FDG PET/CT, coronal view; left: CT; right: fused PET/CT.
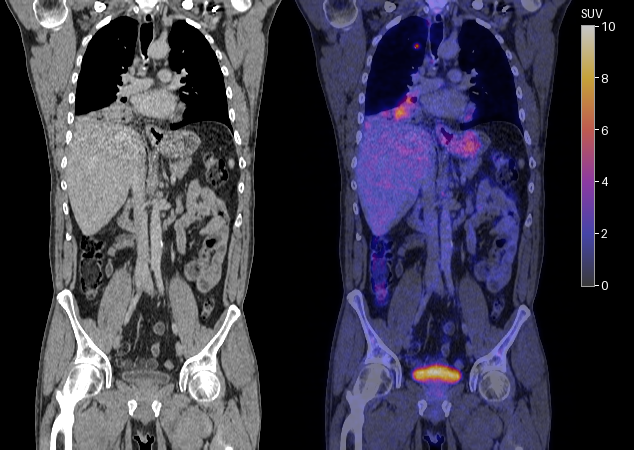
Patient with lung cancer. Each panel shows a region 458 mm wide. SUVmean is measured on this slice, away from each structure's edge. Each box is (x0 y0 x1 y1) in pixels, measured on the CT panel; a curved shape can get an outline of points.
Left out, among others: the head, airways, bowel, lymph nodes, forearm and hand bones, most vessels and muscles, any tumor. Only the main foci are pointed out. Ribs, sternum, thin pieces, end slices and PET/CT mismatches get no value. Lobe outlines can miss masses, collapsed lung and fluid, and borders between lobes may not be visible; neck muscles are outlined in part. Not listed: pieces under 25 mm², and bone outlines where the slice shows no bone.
The plane lies in the middle of the trunk.
On this slice:
- Urinary bladder: (122 369 168 383); peak SUV 9.9 in this picture
- Liver: (66 120 135 233) and (143 148 144 160); SUVmean about 2.4
- Left lower lobe: (170 109 231 130); SUVmean about 0.4, well below the liver
- Right middle lobe: (75 92 116 121); SUVmean about 0.9, well below the liver
- Left upper lobe: (168 21 226 111); SUVmean about 0.5, well below the liver
- Right upper lobe: (75 17 135 100); SUVmean about 0.6 outside the focus, well below the liver
- Pancreas: (169 157 191 177); SUVmean about 1.7, below the liver
- Stomach: (159 129 199 158); SUVmean about 3.3; in or next to it: peak SUV 5.2 in this picture
- Left atrium: (135 88 174 117); SUVmean about 1.4, below the liver
- Aorta: (150 199 162 267) and (148 41 168 59); SUVmean about 1.6, below the liver
- Left common iliac artery: (154 268 163 293); SUVmean about 1.4, below the liver
- Left iliac artery: (172 322 177 335)
- Right iliac artery: outline 142,285 143,288 132,312 126,323 123,323 131,298
- Right common iliac artery: (147 272 149 275)
- Left iliac vein: (145 276 152 293)
- Left external iliac vein: (175 341 181 355)
- Right common iliac vein: (135 276 143 290)
- Right iliac vein: (113 336 119 348)
- Inferior vena cava: (131 133 147 254) and (136 261 146 271); SUVmean about 2.0, below the liver
- Portal and splenic vein: (170 174 175 183)
- Pulmonary artery: (120 77 151 95) and (158 69 171 81); SUVmean about 1.6, below the liver
- Left gluteus medius: (233 324 249 372); SUVmean about 0.8
- Right gluteus medius: (43 313 62 378); SUVmean about 0.9
- Left gluteus minimus: (220 330 235 378); SUVmean about 0.8
- Right gluteus minimus: (61 311 74 366); SUVmean about 0.8
- Left iliopsoas: (170 277 226 355) and (211 390 224 419); SUVmean about 0.8
- Right iliopsoas: (75 268 130 350); SUVmean about 0.8
- Left ilium and acetabulum: outline 232,304 239,309 239,314 236,320 231,322 226,335 216,349 214,370 210,372 203,370 195,376 188,376 184,389 180,391 178,381 180,380 181,367 188,358 202,351 221,329 229,306; SUVmean about 1.5
- Left pubic bone: (152 399 160 415)
- Right ilium and acetabulum: outline 64,289 70,292 73,312 81,329 108,360 111,373 109,387 105,385 106,381 102,372 97,372 88,366 76,366 77,339 70,317 56,297 58,292; SUVmean about 1.5
- Right pubic bone: (128 399 136 413)
- Left clavicle: (182 0 191 8)
- Right clavicle: (94 2 104 12); SUVmean about 0.6
- Left femur: (188 371 219 400) and (224 444 232 449); SUVmean about 0.5
- Right femur: (50 364 102 449); SUVmean about 0.7
- Left humerus: (230 0 250 12); SUVmean about 0.6
- Right humerus: (33 0 67 27); SUVmean about 0.5
- Right scapula: (53 26 59 29)
- Vertebrae (parts of two levels): (135 0 157 6) and (144 9 147 12); SUVmean about 2.2
- Right ribs: (134 7 136 12) and (96 17 109 27) and (82 36 90 44) and (77 56 81 65) and (72 73 76 81) and (68 94 73 102) and (68 112 72 123) and (67 131 70 143) and (61 157 65 166) and (61 180 65 188) and (63 202 67 213) and (66 232 69 239)
- Left ribs: (186 19 199 27) and (205 36 212 42) and (215 51 221 59) and (221 67 226 74) and (227 88 230 98) and (229 109 233 121) and (234 131 240 143) and (239 157 245 168) and (239 182 242 190) and (235 214 240 226)
A focus of increased uptake lies in the right upper lobe, at (123 43 129 48); peak SUV 7.6 in this picture. There is a focus of increased uptake in the chest, right of the midline, next to the right middle lobe and the liver (peak SUV 7.4 in this picture), at (103 94 124 119). Focal uptake in the chest, right of the midline, next to the right middle lobe, at (93 111 98 113): peak SUV 4.3 in this picture.